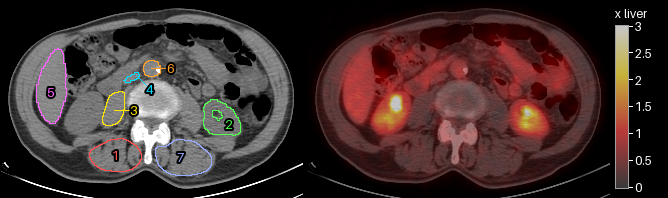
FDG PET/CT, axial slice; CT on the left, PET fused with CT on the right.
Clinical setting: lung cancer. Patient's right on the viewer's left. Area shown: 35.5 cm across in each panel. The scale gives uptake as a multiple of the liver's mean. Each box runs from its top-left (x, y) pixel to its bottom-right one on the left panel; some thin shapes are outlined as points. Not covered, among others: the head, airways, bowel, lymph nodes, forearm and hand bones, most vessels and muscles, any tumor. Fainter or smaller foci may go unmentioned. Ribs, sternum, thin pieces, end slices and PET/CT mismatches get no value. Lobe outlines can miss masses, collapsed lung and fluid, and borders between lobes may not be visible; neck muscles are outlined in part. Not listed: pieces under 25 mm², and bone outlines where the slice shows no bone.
Abdominal level.
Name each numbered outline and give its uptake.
1: right deep back muscles, mean uptake 0.3 times the liver's
2: left kidney, mean uptake 1.5 times the liver's
3: right psoas, mean uptake 0.3 times the liver's
4: inferior vena cava
5: liver, mean uptake on this slice 1.0 times the whole liver's mean
6: aorta, mean uptake 0.8 times the liver's
7: left deep back muscles, mean uptake 0.3 times the liver's
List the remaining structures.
Right kidney: (64, 92) to (103, 132); mean uptake 1.8 times the liver's
Left psoas: (181, 95) to (200, 130); mean uptake 0.2 times the liver's
Vertebrae (parts of two levels): outline (152, 82) (166, 84) (169, 90) (158, 87) (151, 88) (143, 92) (135, 104) (132, 105) (130, 103) (131, 93) (140, 85) and (137, 106) to (166, 116) and (131, 120) to (142, 140) and (160, 123) to (170, 143) and (137, 127) to (164, 163)
On PET there is increased uptake at (215, 108) to (227, 126), in or next to the left kidney (peak above 3 times the liver's mean, the top of the scale). On PET there is increased uptake at (83, 95) to (94, 112), in or next to the right kidney (peak above 3 times the liver's mean, the top of the scale).